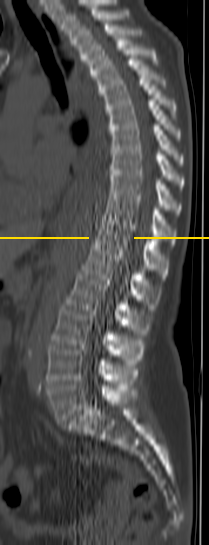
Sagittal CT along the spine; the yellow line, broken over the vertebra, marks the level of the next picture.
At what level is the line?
Level: T12.
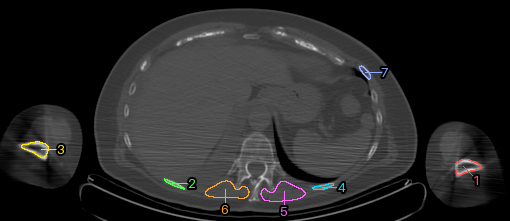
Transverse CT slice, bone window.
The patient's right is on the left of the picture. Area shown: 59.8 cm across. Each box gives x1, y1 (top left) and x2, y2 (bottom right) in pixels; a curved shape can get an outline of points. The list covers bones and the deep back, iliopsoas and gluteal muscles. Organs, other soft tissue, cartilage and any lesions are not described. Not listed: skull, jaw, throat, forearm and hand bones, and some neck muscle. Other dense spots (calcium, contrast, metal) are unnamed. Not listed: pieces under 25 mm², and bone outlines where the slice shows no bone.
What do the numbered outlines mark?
1: left humerus
2: right rib 11
3: right humerus
4: left rib 11
5: left paraspinal muscles
6: right paraspinal muscles
7: left rib 7
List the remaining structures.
Part of T11: x1=249 y1=180 x2=261 y2=200
T12: x1=235 y1=133 x2=274 y2=190
Left rib 8: x1=371 y1=91 x2=377 y2=102
Left rib 9: x1=377 y1=111 x2=381 y2=123
Left rib 10: x1=367 y1=142 x2=377 y2=159
Left rib 12: x1=275 y1=162 x2=284 y2=175
Right rib 7: x1=141 y1=61 x2=147 y2=70
Right rib 8: x1=129 y1=83 x2=135 y2=95
Right rib 9: x1=124 y1=105 x2=128 y2=116
Right rib 10: x1=124 y1=134 x2=130 y2=147
Right rib 12: x1=227 y1=163 x2=237 y2=174